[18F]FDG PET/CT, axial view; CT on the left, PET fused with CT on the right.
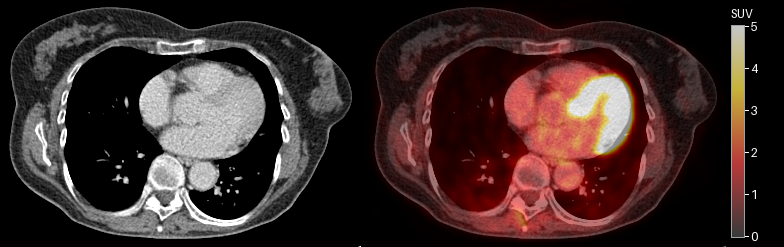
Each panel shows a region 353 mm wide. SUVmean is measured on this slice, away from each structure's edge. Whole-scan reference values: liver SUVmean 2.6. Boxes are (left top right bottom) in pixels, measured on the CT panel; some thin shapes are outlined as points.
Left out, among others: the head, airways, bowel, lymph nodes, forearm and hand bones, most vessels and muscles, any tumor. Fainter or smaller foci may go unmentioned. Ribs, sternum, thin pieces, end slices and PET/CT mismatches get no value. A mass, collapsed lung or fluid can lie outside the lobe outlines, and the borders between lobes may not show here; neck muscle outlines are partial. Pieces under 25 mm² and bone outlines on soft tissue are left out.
The slice passes through the chest.
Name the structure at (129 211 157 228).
Right deep back muscles, SUVmean 1.6.
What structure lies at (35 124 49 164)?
Right scapula.
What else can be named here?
Vertebrae (parts of two levels): outline 161,155 170,155 179,163 183,172 183,179 180,184 178,184 180,179 177,172 173,168 155,162 and (149 177 163 188) and (171 194 180 204) and (148 197 157 204) and (144 202 180 219)
Left ribs: (251 52 268 64) and (275 78 282 93) and (281 105 288 119) and (281 126 288 142) and (274 154 279 181) and outline 184,190 191,203 212,219 234,220 244,215 248,216 242,222 228,225 200,221 186,207 182,198
Aorta: (189 162 217 190) and (172 95 194 122); SUVmean 1.8, below the liver
Left ventricle: (197 83 256 144); SUVmean 4.4, above the liver
Left upper lobe: outline 232,48 242,49 259,60 276,86 282,121 279,126 280,145 274,157 268,154 247,156 262,144 271,125 271,95 265,82 243,65 200,56; SUVmean 0.6, well below the liver
Right atrium: (137 75 171 127); SUVmean 1.7, below the liver
Sternum: (160 41 197 54)
Right ribs: (67 65 79 82) and (61 91 68 104) and (58 111 65 124) and (60 129 66 147) and (64 163 76 199) and (119 186 149 215)
Myocardium: outline 237,75 256,78 264,89 267,107 259,131 247,144 231,150 229,143 251,127 257,114 254,88 241,82 216,105 203,104 201,98; above SUV 5, the top of the scale
Right middle lobe: (66 48 179 139); SUVmean 0.4, well below the liver
Left deep back muscles: (166 214 202 230); SUVmean 1.3
Right lower lobe: (64 129 157 210); SUVmean 0.7, well below the liver
Right ventricle: (176 62 237 97); SUVmean 1.7, below the liver
Left atrium: (161 123 227 154); SUVmean 2.1, below the liver
Left lower lobe: (189 155 274 219); SUVmean 0.9, well below the liver